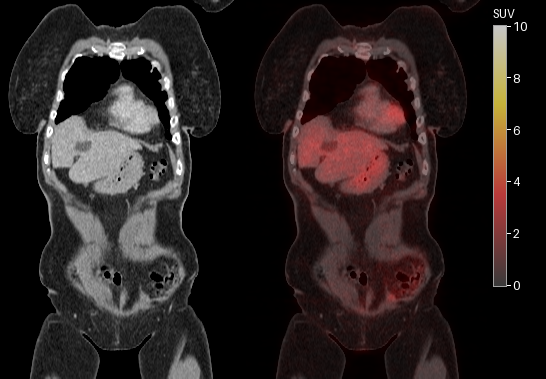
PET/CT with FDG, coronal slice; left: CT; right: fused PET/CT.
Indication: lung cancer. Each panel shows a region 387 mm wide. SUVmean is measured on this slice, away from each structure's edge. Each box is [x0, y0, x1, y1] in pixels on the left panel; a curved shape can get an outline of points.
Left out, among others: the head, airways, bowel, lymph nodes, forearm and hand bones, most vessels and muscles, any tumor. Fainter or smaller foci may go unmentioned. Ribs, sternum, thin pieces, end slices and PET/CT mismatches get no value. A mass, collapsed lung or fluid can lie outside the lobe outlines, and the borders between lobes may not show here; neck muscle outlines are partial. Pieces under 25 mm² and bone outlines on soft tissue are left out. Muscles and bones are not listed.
The plane lies in the front part of the trunk.
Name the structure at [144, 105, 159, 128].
Heart muscle.
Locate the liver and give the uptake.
At [51, 116, 139, 181]; mean SUV 2.2.
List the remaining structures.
Upper lobe of the left lung: outline 137,58 148,60 150,70 155,68 160,75 157,82 161,86 161,91 164,90 166,94 164,106 169,116 169,127 163,125 159,109 153,99 144,93 134,80 127,78 123,74 123,69 120,67 121,62 123,60 136,60 and [166, 131, 171, 138]; mean SUV 0.5
Upper lobe of the right lung: [65, 56, 117, 85]; mean SUV 0.5
Right ventricle: [108, 84, 148, 134]; mean SUV 1.6
Middle lobe of the right lung: [55, 79, 106, 121]; mean SUV 0.5
Stomach with its contents: [91, 152, 142, 194] and [82, 182, 89, 185]; mean SUV 2.5